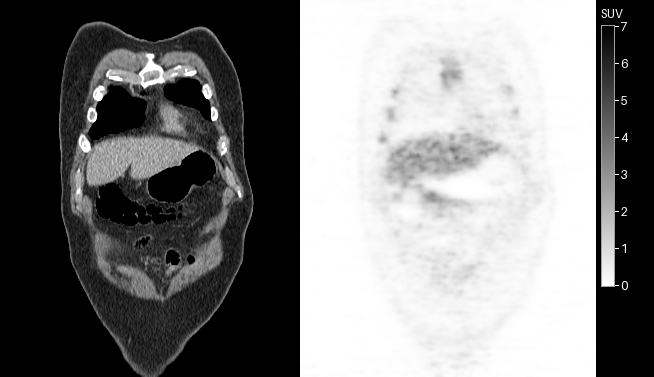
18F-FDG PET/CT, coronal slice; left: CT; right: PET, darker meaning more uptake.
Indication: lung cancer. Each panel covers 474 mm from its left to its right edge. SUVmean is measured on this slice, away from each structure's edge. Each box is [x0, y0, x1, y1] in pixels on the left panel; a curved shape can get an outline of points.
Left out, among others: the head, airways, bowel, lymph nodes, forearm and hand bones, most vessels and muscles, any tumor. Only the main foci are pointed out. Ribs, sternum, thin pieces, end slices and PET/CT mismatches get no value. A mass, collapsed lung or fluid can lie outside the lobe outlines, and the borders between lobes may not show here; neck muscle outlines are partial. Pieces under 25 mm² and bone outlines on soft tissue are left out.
The plane lies in the front part of the trunk.
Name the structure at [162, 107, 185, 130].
Right ventricle.
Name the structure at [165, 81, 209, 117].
Upper lobe of the left lung, mean SUV 0.3.
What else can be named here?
Middle lobe of the right lung: [89, 94, 145, 138]; mean SUV 0.3
Upper lobe of the right lung: [113, 90, 131, 98]
Right ribs: [106, 73, 117, 80] and [93, 86, 103, 100] and [87, 109, 96, 121] and [79, 135, 89, 151]
Liver: [87, 137, 197, 185]; mean SUV 2.2
Sternum: [139, 54, 163, 87]
Stomach with its contents: [146, 148, 216, 202]; mean SUV 0.2
Left ribs: [187, 71, 194, 76] and [203, 84, 210, 98] and [211, 107, 216, 119]